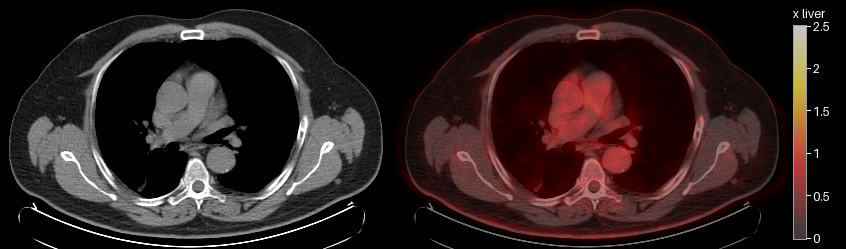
[18F]FDG PET/CT, axial view; left: CT; right: fused PET/CT.
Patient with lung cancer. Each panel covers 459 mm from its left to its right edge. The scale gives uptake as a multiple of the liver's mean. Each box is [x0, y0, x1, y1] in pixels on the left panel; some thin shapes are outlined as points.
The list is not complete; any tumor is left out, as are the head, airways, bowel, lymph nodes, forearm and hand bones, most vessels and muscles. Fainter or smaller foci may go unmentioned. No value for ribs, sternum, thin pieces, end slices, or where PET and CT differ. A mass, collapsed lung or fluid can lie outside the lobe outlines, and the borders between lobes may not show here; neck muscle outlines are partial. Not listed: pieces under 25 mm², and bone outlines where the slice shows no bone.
Thoracic level.
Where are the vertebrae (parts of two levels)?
Outline 194,159 203,164 208,175 208,185 224,196 223,201 209,195 201,198 187,196 171,204 170,201 186,188 186,169 and [195, 198, 202, 208].
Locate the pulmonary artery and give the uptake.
At [161, 73, 214, 139] and [234, 139, 240, 145]; mean uptake 0.8 times the liver's.
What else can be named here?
Right scapula: outline 64,151 68,151 74,156 81,171 91,182 101,190 114,195 115,199 87,181 74,161 66,160 62,157 61,153
Right ribs: [92, 57, 113, 101] and [94, 153, 114, 186] and outline 182,179 184,181 184,187 173,192 168,199 165,197 158,204 138,204 139,199 156,199 172,193 179,186
Right lower lobe: [139, 151, 186, 197]; mean uptake 0.3 times the liver's
Left deep back muscles: [203, 199, 235, 215]; mean uptake 0.4 times the liver's
Aorta: [158, 81, 186, 111] and [207, 146, 235, 174]; mean uptake 0.8 times the liver's
Right upper lobe: [96, 44, 186, 191]; mean uptake 0.2 times the liver's
Left upper lobe: [183, 39, 298, 142]; mean uptake 0.2 times the liver's
Left scapula: outline 328,141 332,143 332,146 328,151 322,154 316,168 307,177 296,184 287,194 295,182 303,179 313,169 318,162 322,145
Left ribs: [278, 58, 296, 86] and [297, 117, 307, 146] and outline 287,168 291,168 291,170 280,186 264,198 255,198 262,196
Sternum: [180, 29, 203, 39]
Left lower lobe: [218, 139, 291, 191]; mean uptake 0.2 times the liver's
Right deep back muscles: [164, 199, 194, 217]; mean uptake 0.3 times the liver's